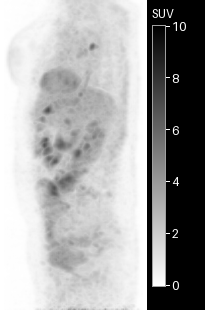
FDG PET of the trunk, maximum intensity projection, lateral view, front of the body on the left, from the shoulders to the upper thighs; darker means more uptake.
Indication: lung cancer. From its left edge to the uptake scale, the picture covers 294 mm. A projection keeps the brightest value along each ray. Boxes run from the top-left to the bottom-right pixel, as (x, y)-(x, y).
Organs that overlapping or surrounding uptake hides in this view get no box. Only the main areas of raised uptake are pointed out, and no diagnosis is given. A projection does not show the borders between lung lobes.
Heart, (36, 59)-(90, 102), SUV up to 4.9 here. The bladder is at (45, 243)-(80, 271), SUV up to 4.2 here. The kidney region is at (67, 113)-(110, 174), SUV up to 5.0 here.
Focal uptake at the level of the lower chest or upper abdomen, at (42, 104)-(54, 114): SUV up to 6.9 here. A focus of increased uptake lies at the level of the chest, at (88, 42)-(96, 50); SUV up to 5.7 here.
Further areas of uptake project over the abdomen or pelvis at (46, 169)-(79, 198), (53, 137)-(73, 150), (45, 152)-(61, 166), (41, 141)-(52, 156), (82, 142)-(90, 151) and (64, 117)-(71, 124); brightest of these: SUV up to 6.7 here.